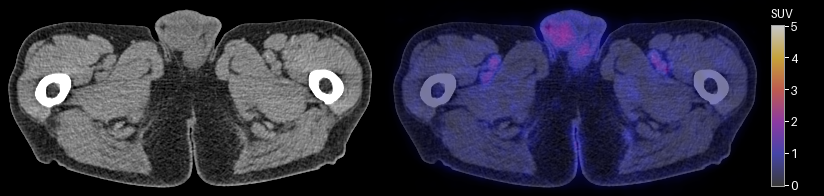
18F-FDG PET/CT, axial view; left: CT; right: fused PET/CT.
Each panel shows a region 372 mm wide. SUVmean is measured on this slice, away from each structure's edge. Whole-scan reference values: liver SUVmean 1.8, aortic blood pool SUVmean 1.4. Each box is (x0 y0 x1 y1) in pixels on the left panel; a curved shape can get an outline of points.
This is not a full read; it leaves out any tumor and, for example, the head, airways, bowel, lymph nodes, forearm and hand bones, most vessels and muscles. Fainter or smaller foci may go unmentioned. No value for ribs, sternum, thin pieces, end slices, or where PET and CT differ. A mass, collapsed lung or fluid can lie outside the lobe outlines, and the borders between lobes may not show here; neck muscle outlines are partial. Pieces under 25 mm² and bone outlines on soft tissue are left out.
Level of the upper thighs, below the pelvic bones.
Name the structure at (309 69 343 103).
Left femur, SUVmean 0.5.
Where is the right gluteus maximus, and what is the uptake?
At (54 115 145 170); SUVmean 0.5.
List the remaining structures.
Left gluteus maximus: (243 112 330 167); SUVmean 0.5
Right femur: (35 73 70 106); SUVmean 0.5